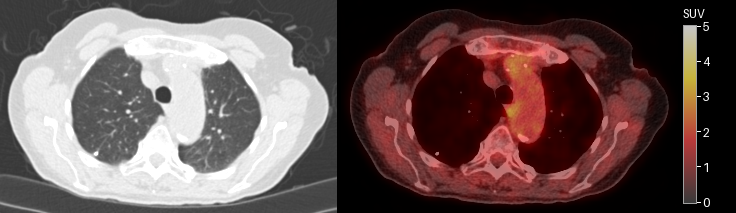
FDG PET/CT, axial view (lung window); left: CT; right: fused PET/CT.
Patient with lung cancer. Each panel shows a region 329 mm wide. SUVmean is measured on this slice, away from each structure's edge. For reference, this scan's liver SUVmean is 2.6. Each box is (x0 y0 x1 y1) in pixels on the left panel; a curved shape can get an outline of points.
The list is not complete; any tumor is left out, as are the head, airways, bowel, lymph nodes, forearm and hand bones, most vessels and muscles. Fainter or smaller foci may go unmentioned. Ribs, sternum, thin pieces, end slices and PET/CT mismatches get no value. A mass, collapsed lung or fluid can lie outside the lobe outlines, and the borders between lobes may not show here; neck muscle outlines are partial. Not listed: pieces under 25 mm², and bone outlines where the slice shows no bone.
Chest.
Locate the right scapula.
Outline 46,117 56,121 55,141 59,151 71,163 79,183 85,188 74,184 74,171 69,163 56,151 53,142 53,129 44,123.
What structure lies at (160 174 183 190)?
Left deep back muscles, SUVmean 1.1.
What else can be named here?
Sternum: (142 35 201 57)
Right deep back muscles: (123 171 151 189); SUVmean 1.3
Right upper lobe: (72 48 163 164); SUVmean 0.5, well below the liver
Right ribs: (81 55 96 76) and (66 100 69 115) and (66 123 72 138) and (131 145 142 163) and (80 153 100 165)
Left scapula: outline 279,122 285,122 286,125 276,133 272,148 248,175 246,179 248,185 230,191 245,177 254,163 271,145 274,127
Vertebrae (parts of two levels): (143 125 172 152) and outline 144,150 154,151 149,154 148,161 155,170 166,161 166,156 161,153 168,153 171,162 186,174 189,181 171,172 163,172 157,178 146,170 123,175 121,171 126,166 143,158; SUVmean 1.4
Left ribs: (244 74 257 93) and (261 117 265 130) and (249 139 257 152) and (172 150 195 178) and (206 168 234 178)
Aorta: (170 69 203 139); SUVmean 1.9, below the liver
Left upper lobe: (178 60 260 172); SUVmean 0.6, well below the liver